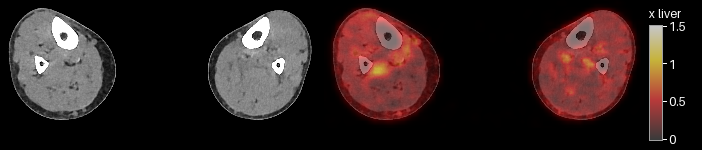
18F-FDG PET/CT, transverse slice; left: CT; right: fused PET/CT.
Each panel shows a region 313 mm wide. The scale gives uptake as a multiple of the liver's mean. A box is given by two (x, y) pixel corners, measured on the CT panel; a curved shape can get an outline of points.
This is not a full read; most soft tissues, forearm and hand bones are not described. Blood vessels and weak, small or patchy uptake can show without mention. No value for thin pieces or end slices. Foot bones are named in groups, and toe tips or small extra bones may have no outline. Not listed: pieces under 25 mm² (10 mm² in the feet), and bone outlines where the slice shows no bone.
The slice passes through the lower legs.
The left fibula is at (272, 58)-(285, 74). Right fibula at (34, 55)-(47, 73). Left tibia (243, 17)-(270, 50): mean uptake 0.1 times the liver's. The right tibia is at (51, 17)-(78, 50), mean uptake 0.1 times the liver's.